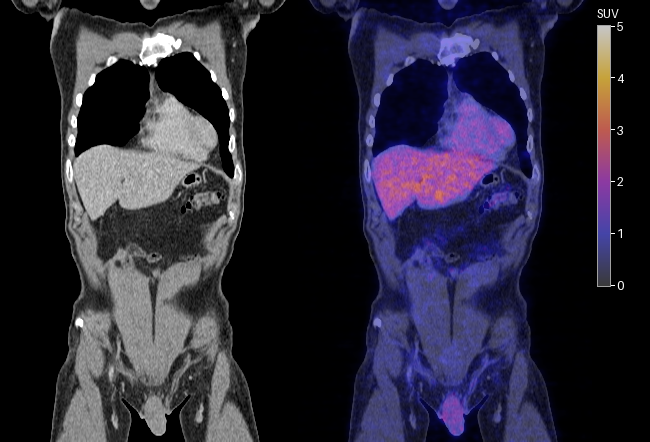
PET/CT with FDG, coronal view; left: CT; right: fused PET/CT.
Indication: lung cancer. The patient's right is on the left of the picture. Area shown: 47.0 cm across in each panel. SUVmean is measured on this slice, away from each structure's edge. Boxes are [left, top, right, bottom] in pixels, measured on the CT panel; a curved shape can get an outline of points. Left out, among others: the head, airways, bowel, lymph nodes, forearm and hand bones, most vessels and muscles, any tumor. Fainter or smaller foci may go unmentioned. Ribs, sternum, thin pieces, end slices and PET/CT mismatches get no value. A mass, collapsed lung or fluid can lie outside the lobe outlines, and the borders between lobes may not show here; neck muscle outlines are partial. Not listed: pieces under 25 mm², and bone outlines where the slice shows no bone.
The plane lies in the front part of the trunk.
Outlined structures:
- Liver: [73, 144, 198, 218]; SUVmean 2.1
- Left lower lobe: [220, 142, 223, 145]
- Right middle lobe: [75, 99, 143, 153]; SUVmean 0.3, well below the liver
- Left upper lobe: outline 182,52 192,54 194,59 206,69 210,80 216,84 221,92 221,98 228,112 228,141 225,154 229,157 230,155 233,169 232,175 228,175 222,166 220,146 223,146 224,142 220,141 215,125 199,111 178,100 170,91 163,91 158,85 155,73 161,60 172,58 175,54 181,54; SUVmean 0.3, well below the liver
- Right upper lobe: [83, 60, 148, 106]; SUVmean 0.3, well below the liver
- Stomach: [180, 172, 201, 186]; SUVmean 0.5, well below the liver
- Myocardium: [187, 114, 218, 151]; SUVmean 1.4, below the liver
- Left ventricle: [196, 122, 213, 145]; SUVmean 1.6, below the liver
- Right ventricle: [146, 97, 206, 160]; SUVmean 1.4, below the liver
- Right external iliac or femoral artery: [109, 365, 113, 379]
- Right iliopsoas: [84, 337, 103, 374]
- Right ilium: [75, 318, 82, 327]
- Sternum: [140, 34, 170, 65]
- Right ribs: [107, 58, 115, 65] and [88, 75, 94, 85] and [76, 94, 80, 106] and [71, 116, 76, 126] and [68, 135, 74, 145] and [67, 159, 71, 181]
- Left ribs: [177, 39, 180, 46] and [194, 52, 199, 59] and [210, 71, 215, 81] and [222, 88, 227, 98] and [229, 109, 233, 121] and [228, 137, 234, 151] and [234, 167, 240, 183]